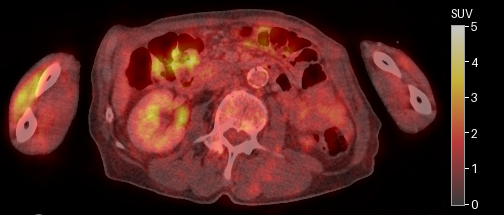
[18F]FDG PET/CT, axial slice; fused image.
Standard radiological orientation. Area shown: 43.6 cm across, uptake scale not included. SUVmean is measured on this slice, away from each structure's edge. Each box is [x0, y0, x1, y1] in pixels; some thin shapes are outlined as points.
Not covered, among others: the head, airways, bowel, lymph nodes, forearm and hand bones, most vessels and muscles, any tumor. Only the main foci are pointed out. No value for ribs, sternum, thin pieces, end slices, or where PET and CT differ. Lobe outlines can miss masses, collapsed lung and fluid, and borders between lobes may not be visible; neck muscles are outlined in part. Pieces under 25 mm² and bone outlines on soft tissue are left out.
The slice passes through the abdomen.
[{"structure": "left kidney", "location": "[301, 136, 308, 143]"}, {"structure": "right kidney", "location": "[127, 89, 183, 151]", "uptake": "SUVmean 2.2"}, {"structure": "liver", "location": "[112, 53, 130, 114]", "uptake": "SUVmean 1.5"}, {"structure": "pancreas", "location": "[197, 60, 231, 74]"}, {"structure": "aorta", "location": "[248, 67, 268, 86]", "uptake": "SUVmean 1.7"}, {"structure": "inferior vena cava", "location": "[204, 72, 230, 88]", "uptake": "SUVmean 1.4"}, {"structure": "left deep back muscles", "location": "[235, 155, 307, 196]", "uptake": "SUVmean 1.1"}, {"structure": "right deep back muscles", "location": "[152, 150, 223, 192]", "uptake": "SUVmean 0.8"}, {"structure": "left psoas", "location": "[266, 104, 283, 145]", "uptake": "SUVmean 1.1"}, {"structure": "right psoas", "location": "[188, 104, 205, 137]", "uptake": "SUVmean 0.9"}, {"structure": "vertebra", "location": "outline 240,90 262,101 267,109 267,122 254,135 259,146 250,152 238,152 231,164 230,177 226,179 228,147 221,143 217,148 211,148 200,140 194,141 214,129 218,106 224,96", "uptake": "SUVmean 1.8"}, {"structure": "right rib", "location": "[106, 112, 113, 120]"}]